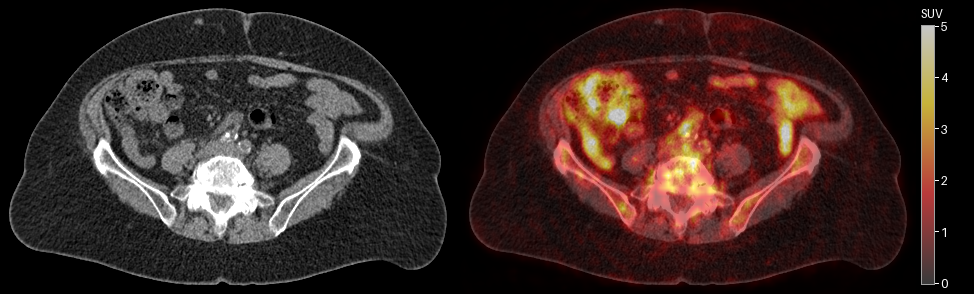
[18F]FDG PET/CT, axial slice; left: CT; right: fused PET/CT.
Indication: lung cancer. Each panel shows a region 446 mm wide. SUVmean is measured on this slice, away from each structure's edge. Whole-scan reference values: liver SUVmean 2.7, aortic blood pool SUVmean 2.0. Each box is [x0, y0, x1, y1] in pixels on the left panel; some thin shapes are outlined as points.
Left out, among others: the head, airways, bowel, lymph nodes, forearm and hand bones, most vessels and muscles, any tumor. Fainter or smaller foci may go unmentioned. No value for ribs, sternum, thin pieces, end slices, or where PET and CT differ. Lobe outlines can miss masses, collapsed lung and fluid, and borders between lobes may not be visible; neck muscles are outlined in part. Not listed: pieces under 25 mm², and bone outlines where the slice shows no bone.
Lower abdomen, at the iliac crests.
| Structure | Location | Uptake |
|---|---|---|
| left common iliac artery | [238, 139, 252, 153] | - |
| right common iliac artery | [220, 131, 237, 142] | - |
| left common iliac vein | [218, 143, 242, 155] | - |
| right common iliac vein | [197, 142, 219, 158] | - |
| left deep back muscles | [229, 216, 266, 242] | SUVmean 0.8 |
| right deep back muscles | [178, 211, 214, 239] | SUVmean 1.1 |
| left gluteus medius | [292, 172, 351, 222] | SUVmean 0.7 |
| right gluteus medius | outline 107,174 139,189 156,215 152,218 144,215 113,193 103,181 | SUVmean 0.8 |
| left psoas | [257, 145, 288, 175] | SUVmean 1.1 |
| left iliacus | [286, 154, 333, 191] | - |
| right psoas | [161, 142, 194, 173] | SUVmean 1.2 |
| right iliacus | [144, 179, 159, 185] | - |
| left ilium | outline 341,136 356,143 359,161 353,170 341,171 310,190 291,212 285,228 275,236 269,227 270,217 286,197 309,185 334,161 | SUVmean 2.1 |
| right ilium | outline 101,139 108,142 112,155 127,171 165,194 176,211 169,227 137,185 112,171 101,173 98,170 93,149 | SUVmean 2.2 |
| sacrum | outline 197,179 227,186 248,185 271,197 272,202 243,208 230,216 226,225 218,228 202,205 189,204 186,199 183,201 170,195 175,189 192,185 | SUVmean 1.8 |
| vertebra | [197, 157, 252, 184] | SUVmean 3.0 |
There is increased uptake outside the named organs at [148, 108, 165, 125], [321, 123, 329, 150], [123, 78, 135, 95], [127, 137, 135, 153] and [127, 97, 137, 112] (highest among them: peak above SUV 5, the top of the scale). Uptake is also increased at [221, 123, 229, 134] (peak above SUV 5, the top of the scale).